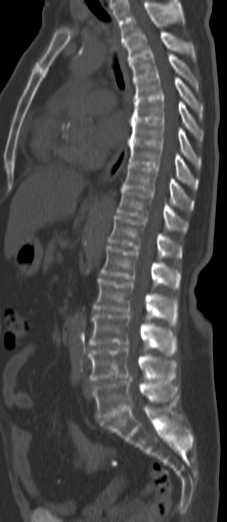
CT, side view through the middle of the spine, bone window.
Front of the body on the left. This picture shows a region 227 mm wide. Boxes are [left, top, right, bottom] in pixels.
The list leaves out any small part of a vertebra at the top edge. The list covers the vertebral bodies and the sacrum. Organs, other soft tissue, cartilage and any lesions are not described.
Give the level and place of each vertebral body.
The vertebral bodies shown are:
T2: [114, 6, 130, 20]
T3: [120, 21, 138, 38]
T4: [126, 38, 148, 58]
T5: [129, 57, 156, 77]
T6: [136, 78, 160, 98]
T7: [134, 99, 163, 119]
T8: [133, 120, 163, 143]
T9: [131, 144, 160, 164]
T10: [125, 168, 157, 191]
T11: [119, 192, 150, 217]
T12: [110, 217, 142, 245]
L1: [104, 249, 136, 278]
L2: [95, 282, 132, 311]
L3: [92, 315, 128, 344]
L4: [90, 348, 127, 377]
L5: [94, 381, 130, 413]
Sacrum and coccyx: [100, 405, 192, 512]